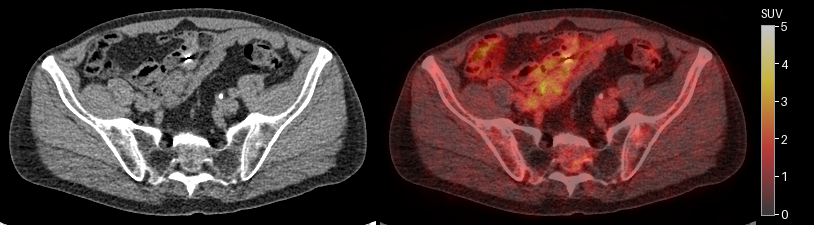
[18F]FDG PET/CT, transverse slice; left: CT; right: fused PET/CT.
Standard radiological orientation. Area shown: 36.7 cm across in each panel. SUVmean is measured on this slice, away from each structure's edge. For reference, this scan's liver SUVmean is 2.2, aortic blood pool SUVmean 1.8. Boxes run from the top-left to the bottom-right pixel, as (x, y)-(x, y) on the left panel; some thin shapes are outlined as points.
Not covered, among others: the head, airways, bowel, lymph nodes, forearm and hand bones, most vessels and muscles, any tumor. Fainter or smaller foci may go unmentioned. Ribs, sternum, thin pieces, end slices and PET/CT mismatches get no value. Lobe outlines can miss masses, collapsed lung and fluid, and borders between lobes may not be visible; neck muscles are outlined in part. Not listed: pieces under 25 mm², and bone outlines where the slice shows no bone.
Pelvis.
| Structure | Location | Uptake |
|---|---|---|
| left iliac artery | (229, 87)-(237, 96) | - |
| right iliac artery | (133, 92)-(143, 99) | - |
| left iliac vein | (221, 98)-(239, 111) | - |
| right iliac vein | (136, 98)-(152, 110) | - |
| left paraspinal muscles | (201, 184)-(225, 199) | mean SUV 0.8 |
| right paraspinal muscles | (153, 180)-(185, 197) | mean SUV 0.6 |
| left gluteus maximus | outline (324, 148) (332, 149) (332, 160) (322, 171) (252, 196) (241, 193) (250, 181) (267, 169) (300, 160) | mean SUV 0.6 |
| right gluteus maximus | outline (39, 146) (103, 164) (139, 184) (145, 192) (145, 199) (121, 196) (61, 176) (41, 159) | mean SUV 0.6 |
| left gluteus medius | outline (333, 74) (339, 78) (342, 94) (342, 123) (337, 133) (297, 153) (270, 160) (270, 152) (278, 141) (312, 113) | mean SUV 0.7 |
| right gluteus medius | (32, 84)-(109, 157) | mean SUV 0.6 |
| left gluteus minimus | outline (326, 64) (329, 66) (329, 76) (319, 99) (299, 122) (290, 123) (309, 102) | - |
| right gluteus minimus | outline (46, 74) (51, 78) (60, 99) (91, 130) (86, 130) (56, 110) (44, 83) | - |
| left iliopsoas muscle | (236, 54)-(314, 114) | mean SUV 0.7 |
| right iliopsoas muscle | (67, 72)-(132, 117) | mean SUV 0.8 |
| left iliac bone | outline (320, 47) (325, 47) (331, 57) (323, 64) (311, 97) (302, 111) (277, 135) (257, 170) (248, 179) (243, 179) (241, 157) (244, 143) (253, 130) (250, 117) (279, 114) (296, 100) (312, 71) | mean SUV 1.2 |
| right iliac bone | outline (50, 55) (68, 80) (75, 97) (87, 109) (107, 120) (125, 118) (129, 121) (126, 133) (134, 141) (142, 161) (142, 179) (130, 176) (95, 127) (76, 116) (64, 102) (55, 80) (43, 66) (43, 61) | mean SUV 1.2 |
| sacrum | (127, 118)-(252, 194) | mean SUV 0.8 |